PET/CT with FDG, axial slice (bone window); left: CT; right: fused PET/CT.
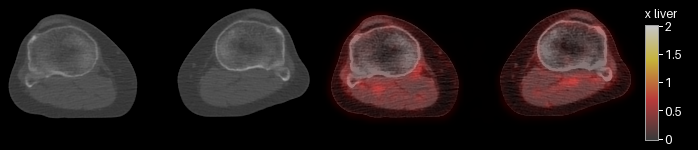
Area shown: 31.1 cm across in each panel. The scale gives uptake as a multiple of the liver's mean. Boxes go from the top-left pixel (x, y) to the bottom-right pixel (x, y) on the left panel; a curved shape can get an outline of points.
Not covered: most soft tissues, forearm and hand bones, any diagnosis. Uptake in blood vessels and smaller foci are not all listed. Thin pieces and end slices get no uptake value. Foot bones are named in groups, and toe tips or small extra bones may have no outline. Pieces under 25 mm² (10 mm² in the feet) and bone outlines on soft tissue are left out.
Level of the knees.
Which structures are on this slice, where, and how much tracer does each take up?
Outlined structures:
- Left fibula: (274, 65) to (289, 80)
- Right fibula: (24, 71) to (39, 86)
- Left tibia: (215, 20) to (284, 71); about 0.1 x liver
- Right tibia: (27, 26) to (98, 78); about 0.1 x liver